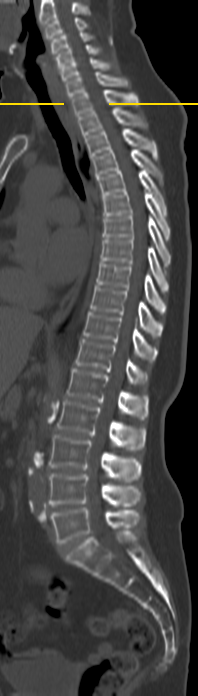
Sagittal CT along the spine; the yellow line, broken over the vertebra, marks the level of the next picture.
The slice is at T1.
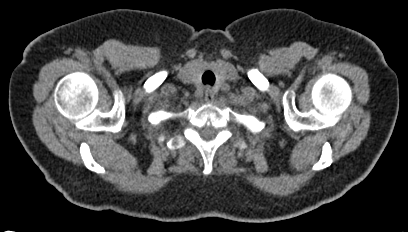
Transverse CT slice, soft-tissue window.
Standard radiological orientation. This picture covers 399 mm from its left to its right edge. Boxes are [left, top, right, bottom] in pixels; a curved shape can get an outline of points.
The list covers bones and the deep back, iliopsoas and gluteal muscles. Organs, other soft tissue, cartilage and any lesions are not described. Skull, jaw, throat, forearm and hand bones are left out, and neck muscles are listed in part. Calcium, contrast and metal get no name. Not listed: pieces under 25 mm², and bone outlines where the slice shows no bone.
Structures:
- T1 vertebra: outline 186,130 206,142 214,140 224,131 231,133 215,148 208,173 204,172 203,154 187,138 184,133 and [190, 105, 226, 126]
- Part of T2: [167, 136, 183, 149]
- Left 1st rib: [235, 115, 264, 132]
- Right 1st rib: [149, 111, 171, 122]
- Right clavicle: [145, 71, 166, 93]
- Left humerus: [311, 74, 351, 116]
- Right humerus: [54, 72, 98, 121]
- Left scapula: [284, 96, 340, 130] and [314, 142, 332, 169]
- Right scapula: [72, 94, 124, 131] and [80, 142, 103, 172]
- Left deep back muscles: [215, 145, 240, 172]
- Right deep back muscles: [172, 145, 199, 169]